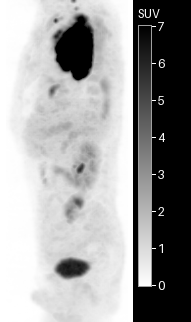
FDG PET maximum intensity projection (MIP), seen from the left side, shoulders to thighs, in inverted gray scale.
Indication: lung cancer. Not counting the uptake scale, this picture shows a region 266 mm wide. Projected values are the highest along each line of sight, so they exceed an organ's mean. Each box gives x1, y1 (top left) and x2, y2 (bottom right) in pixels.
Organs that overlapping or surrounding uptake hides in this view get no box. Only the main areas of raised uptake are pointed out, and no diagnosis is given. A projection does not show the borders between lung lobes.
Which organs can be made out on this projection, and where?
From top to bottom:
Heart: x1=29 y1=72 x2=80 y2=117; peak SUV 4.7 in this picture
Urinary bladder: x1=50 y1=255 x2=92 y2=282; peak SUV 6.5 in this picture
Kidney region: x1=63 y1=132 x2=102 y2=190; peak SUV 5.8 in this picture
Increased uptake at the level of the chest covers x1=51 y1=12 x2=94 y2=81 (peak above SUV 7, the top of the scale).
Further increased uptake at x1=74 y1=198 x2=81 y2=205 (peak SUV 4.9 in this picture) lies outside the named organs, though on this projection it may overlap them.